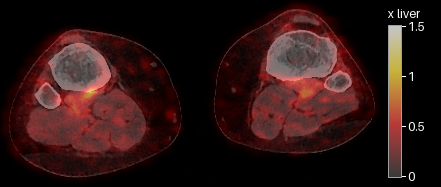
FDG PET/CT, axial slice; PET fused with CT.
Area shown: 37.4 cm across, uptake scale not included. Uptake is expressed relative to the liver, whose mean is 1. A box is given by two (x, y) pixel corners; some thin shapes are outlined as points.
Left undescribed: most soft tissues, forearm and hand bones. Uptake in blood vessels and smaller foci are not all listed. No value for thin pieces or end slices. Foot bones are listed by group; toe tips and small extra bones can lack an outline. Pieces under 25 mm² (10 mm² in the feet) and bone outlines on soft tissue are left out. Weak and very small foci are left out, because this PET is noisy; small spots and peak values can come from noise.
Knee region.
Structures:
Left fibula: (325, 69)-(351, 91); mean uptake 0.1 times the liver's
Right fibula: (37, 83)-(59, 108); mean uptake 0.2 times the liver's
Left tibia: (268, 29)-(336, 81); mean uptake 0.1 times the liver's
Right tibia: (50, 42)-(110, 91); mean uptake 0.1 times the liver's